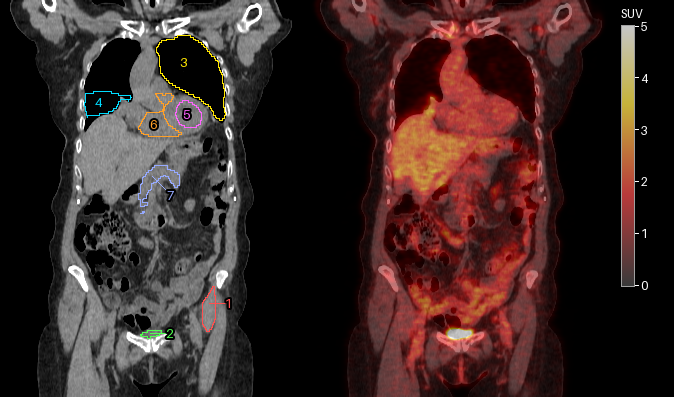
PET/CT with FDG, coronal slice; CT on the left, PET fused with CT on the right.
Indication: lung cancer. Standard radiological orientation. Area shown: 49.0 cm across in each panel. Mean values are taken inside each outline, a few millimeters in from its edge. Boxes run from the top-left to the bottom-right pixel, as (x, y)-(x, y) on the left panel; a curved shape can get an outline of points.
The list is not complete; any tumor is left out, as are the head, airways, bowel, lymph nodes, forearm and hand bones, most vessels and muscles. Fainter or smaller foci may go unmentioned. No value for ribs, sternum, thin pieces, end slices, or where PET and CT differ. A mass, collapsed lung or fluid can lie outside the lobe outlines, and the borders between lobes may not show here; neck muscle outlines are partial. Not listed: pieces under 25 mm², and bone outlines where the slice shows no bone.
The plane lies in the front part of the trunk.
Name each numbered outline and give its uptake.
1: left iliopsoas, SUVmean 0.8
2: urinary bladder, peak above SUV 5, the top of the scale
3: left upper lobe, SUVmean 0.4
4: right middle lobe, SUVmean 0.7
5: left ventricle, SUVmean 1.7
6: right ventricle, SUVmean 1.7
7: pancreas, SUVmean 1.3
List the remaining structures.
Liver: (80, 114)-(172, 201); SUVmean 2.4
Right lower lobe: (84, 116)-(95, 127)
Right upper lobe: (84, 39)-(139, 96); SUVmean 0.4
Stomach: (168, 137)-(201, 173); SUVmean 1.4
Myocardium: (164, 95)-(207, 133); SUVmean 1.5
Right atrium: (121, 98)-(145, 125); SUVmean 1.6
Aorta: (129, 47)-(157, 108); SUVmean 1.9
Left external iliac or femoral artery: (189, 313)-(201, 343); SUVmean 1.9
Right external iliac or femoral artery: (108, 311)-(115, 319)
Left femoral vein: (188, 323)-(195, 342)
Right external iliac or femoral vein: (105, 318)-(114, 345); SUVmean 1.8
Pulmonary artery: (151, 77)-(169, 94); SUVmean 1.8
Right gluteus minimus: (73, 279)-(79, 301)
Right iliopsoas: (87, 288)-(108, 340); SUVmean 1.1
Left pubic bone: (151, 332)-(173, 350); SUVmean 1.6
Left ilium: (216, 271)-(226, 287); SUVmean 1.2
Right pubic bone: (127, 332)-(149, 352); SUVmean 1.7
Right ilium: (68, 265)-(87, 291); SUVmean 1.4
Left clavicle: (162, 18)-(189, 34); SUVmean 1.1
Right clavicle: (121, 21)-(143, 36); SUVmean 1.6
Left humerus: (237, 4)-(261, 32); SUVmean 0.6
Right humerus: (41, 0)-(54, 11); SUVmean 0.6
Right ribs: (118, 32)-(129, 38) and (101, 44)-(105, 50) and (87, 63)-(90, 71) and (80, 79)-(84, 89) and (80, 100)-(83, 110) and (80, 118)-(83, 129) and (76, 141)-(80, 152) and (75, 167)-(80, 176) and (76, 186)-(78, 189)
Left ribs: (176, 30)-(190, 34) and (202, 42)-(207, 46) and (216, 56)-(221, 64) and (222, 70)-(226, 76) and (224, 86)-(228, 94) and (224, 104)-(228, 115) and (226, 128)-(230, 140) and (228, 162)-(231, 175) and (230, 186)-(232, 190)